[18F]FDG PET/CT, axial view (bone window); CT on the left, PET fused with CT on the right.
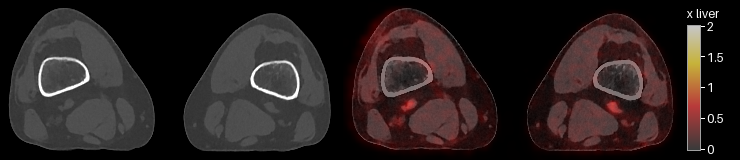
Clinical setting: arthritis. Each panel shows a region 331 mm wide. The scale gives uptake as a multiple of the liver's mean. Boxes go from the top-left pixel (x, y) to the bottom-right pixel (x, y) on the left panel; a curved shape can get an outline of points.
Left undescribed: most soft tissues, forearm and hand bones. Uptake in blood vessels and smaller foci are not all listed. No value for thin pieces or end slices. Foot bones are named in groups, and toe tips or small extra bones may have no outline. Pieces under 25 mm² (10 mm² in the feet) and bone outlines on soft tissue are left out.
The slice passes through the thighs.
Left femur, (250, 58) to (300, 99), mean uptake 0.1 times the liver's. Right femur (37, 55) to (90, 96): mean uptake 0.1 times the liver's.